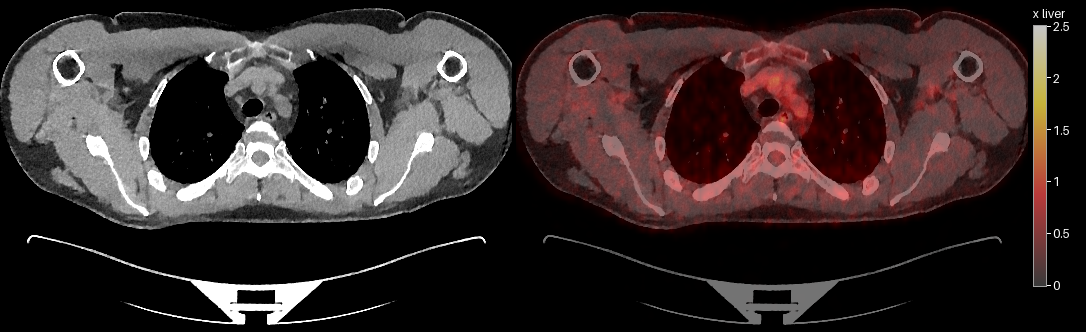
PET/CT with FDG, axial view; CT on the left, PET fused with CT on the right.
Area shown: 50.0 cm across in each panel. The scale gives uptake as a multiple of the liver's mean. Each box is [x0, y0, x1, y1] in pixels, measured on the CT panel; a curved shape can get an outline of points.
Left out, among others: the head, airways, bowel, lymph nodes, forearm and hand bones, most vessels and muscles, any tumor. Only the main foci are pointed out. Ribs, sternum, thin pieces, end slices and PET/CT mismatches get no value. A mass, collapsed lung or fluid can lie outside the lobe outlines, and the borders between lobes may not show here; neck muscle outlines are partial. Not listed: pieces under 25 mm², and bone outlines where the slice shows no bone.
Thoracic level.
Left lower lobe at [296, 161, 343, 183]. The left upper lobe is at [287, 60, 370, 179], mean uptake 0.2 times the liver's. Right upper lobe [149, 63, 243, 183]: mean uptake 0.2 times the liver's. The left deep back muscles are at [264, 176, 299, 201], mean uptake 0.4 times the liver's. Right deep back muscles, [218, 175, 254, 201], mean uptake 0.4 times the liver's. Left humerus, [437, 51, 467, 82], mean uptake 0.1 times the liver's. Right humerus [52, 49, 83, 85]: mean uptake 0.1 times the liver's. Left scapula, outline 422,134 432,135 432,148 414,157 401,185 380,203 376,203 381,195 398,185 407,171 416,141, mean uptake 0.4 times the liver's. Right scapula, outline 89,135 102,138 123,189 133,203 146,210 146,214 127,202 109,164 100,157 92,156 86,143, mean uptake 0.3 times the liver's. Sternum at [226, 42, 291, 68]. The vertebrae (parts of two levels) are at [250, 121, 275, 134] and [227, 138, 294, 180], mean uptake 0.5 times the liver's. Right ribs at [206, 54, 212, 60] and [149, 79, 166, 106] and [140, 136, 148, 158] and outline 238,143 243,145 244,151 223,177 190,200 178,197 181,189 213,174 232,155 and [147, 170, 163, 189]. Left ribs at [354, 75, 371, 103] and [369, 141, 377, 161] and outline 280,143 298,167 331,190 332,197 324,198 315,194 295,177 293,170 276,152 and [346, 176, 362, 194].